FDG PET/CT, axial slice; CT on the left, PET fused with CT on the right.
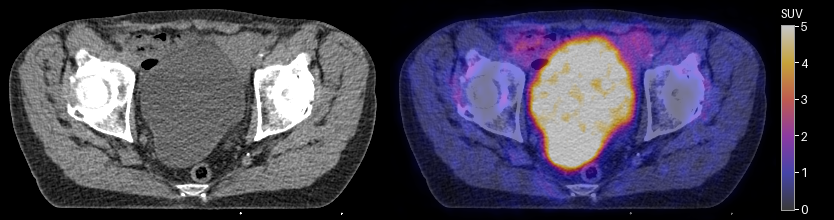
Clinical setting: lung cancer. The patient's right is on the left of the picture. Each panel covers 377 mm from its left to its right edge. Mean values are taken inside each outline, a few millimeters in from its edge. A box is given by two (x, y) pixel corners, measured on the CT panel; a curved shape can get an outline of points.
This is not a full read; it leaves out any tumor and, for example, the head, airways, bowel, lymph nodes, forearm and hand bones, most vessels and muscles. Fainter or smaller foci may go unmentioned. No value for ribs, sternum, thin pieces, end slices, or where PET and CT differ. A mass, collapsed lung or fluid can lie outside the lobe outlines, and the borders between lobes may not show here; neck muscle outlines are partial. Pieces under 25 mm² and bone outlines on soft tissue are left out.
Pelvic level.
The bladder is at (140, 40)-(245, 122), peak above the display maximum of SUV 5. Left external iliac or femoral artery at (258, 48)-(268, 56). Right external iliac or femoral artery: (121, 49)-(129, 56). The left external iliac or femoral vein is at (250, 56)-(261, 67). Right external iliac or femoral vein: (127, 54)-(137, 65). Left gluteus maximus, outline (355, 114) (354, 130) (338, 158) (309, 181) (252, 192) (221, 192) (222, 183) (239, 171) (260, 165) (279, 154) (317, 145), mean SUV 0.6. The right gluteus maximus is at outline (30, 111) (55, 133) (88, 146) (119, 165) (154, 177) (165, 185) (165, 195) (121, 192) (76, 181) (56, 164) (39, 141), mean SUV 0.7. The left gluteus medius is at (316, 48)-(363, 136), mean SUV 0.6. Right gluteus medius, (21, 49)-(66, 132), mean SUV 0.7. Left gluteus minimus (304, 46)-(337, 128): mean SUV 0.9. Right gluteus minimus, outline (55, 49) (60, 54) (58, 85) (66, 107) (80, 124) (64, 118) (50, 95) (47, 63), mean SUV 0.8. The left iliopsoas muscle is at (267, 28)-(314, 62), mean SUV 1.1. Right iliopsoas muscle, (70, 26)-(120, 61), mean SUV 0.8. Left iliac bone and acetabulum (253, 53)-(314, 139): mean SUV 0.6. The right iliac bone and acetabulum are at (72, 49)-(134, 141), mean SUV 0.8. Sacrum at (178, 183)-(208, 196). The right femur is at (72, 76)-(108, 107).
Increased uptake in or close to the bladder lies at (141, 39)-(241, 157); peak above the display maximum of SUV 5.
Further areas of uptake in the abdomen or pelvis: (158, 155)-(201, 167); peak above the display maximum of SUV 5.